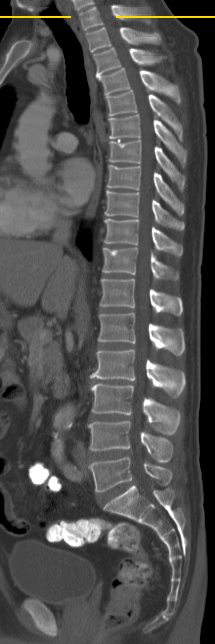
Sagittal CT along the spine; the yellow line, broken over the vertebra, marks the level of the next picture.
The line crosses the T1 vertebral body.
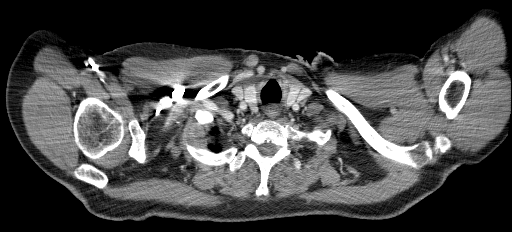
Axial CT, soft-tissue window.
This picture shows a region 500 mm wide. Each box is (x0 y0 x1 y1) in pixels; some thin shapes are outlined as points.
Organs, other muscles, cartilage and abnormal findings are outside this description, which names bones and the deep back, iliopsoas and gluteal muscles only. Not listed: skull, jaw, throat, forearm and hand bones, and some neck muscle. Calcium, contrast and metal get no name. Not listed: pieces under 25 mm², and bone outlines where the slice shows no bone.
T1 vertebra at (252 120 287 144) and outline 281,148 290,152 271,165 267,174 267,193 257,195 261,183 260,165 246,153 248,150 256,150 264,159 270,159. Part of T2 at (231 145 256 170) and (295 160 299 167). Left 1st rib: (309 131 330 144) and (291 131 301 137). The right 1st rib is at (195 111 213 123) and (243 126 249 132). The right 2nd rib is at (188 147 237 164). Left clavicle: outline 326,90 344,98 387,142 399,147 427,145 430,157 413,166 382,154 326,95. Right clavicle: (196 75 228 98). Left humerus: (439 71 470 119). The right humerus is at (74 97 124 158). Left scapula: (431 137 450 154). Right scapula at (126 121 146 162) and (76 164 106 188). Left deep back muscles at (271 162 300 192). Right deep back muscles at (229 162 259 192).